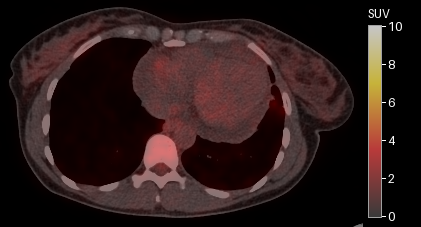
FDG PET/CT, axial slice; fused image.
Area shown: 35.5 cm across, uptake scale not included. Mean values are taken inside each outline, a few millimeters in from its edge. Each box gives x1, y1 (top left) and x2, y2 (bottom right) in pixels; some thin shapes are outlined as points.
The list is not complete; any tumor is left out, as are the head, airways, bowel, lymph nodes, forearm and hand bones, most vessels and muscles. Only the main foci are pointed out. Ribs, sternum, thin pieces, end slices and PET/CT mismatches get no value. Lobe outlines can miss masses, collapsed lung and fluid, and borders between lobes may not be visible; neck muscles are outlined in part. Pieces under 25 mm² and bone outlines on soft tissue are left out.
The slice passes through the chest.
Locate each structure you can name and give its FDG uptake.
Anatomy and uptake:
Left lower lobe: x1=182 y1=109 x2=284 y2=189; SUVmean about 0.6
Right lower lobe: x1=50 y1=69 x2=161 y2=184; SUVmean about 0.4
Right middle lobe: x1=71 y1=39 x2=149 y2=87; SUVmean about 0.4
Left upper lobe: x1=270 y1=88 x2=281 y2=110
Myocardium: outline 239,54 249,54 261,65 266,77 266,93 253,113 259,80 252,62 237,62 219,77 207,96 206,108 217,125 235,131 235,135 222,138 197,115 194,91 216,66; SUVmean about 1.4
Right atrium: x1=134 y1=63 x2=181 y2=108; SUVmean about 0.9
Left ventricle: x1=207 y1=62 x2=258 y2=127; SUVmean about 1.2
Right ventricle: x1=159 y1=48 x2=238 y2=93; SUVmean about 1.0
Aorta: x1=174 y1=125 x2=195 y2=148; SUVmean about 1.2
Inferior vena cava: x1=145 y1=102 x2=170 y2=118
Left deep back muscles: x1=163 y1=183 x2=213 y2=209; SUVmean about 0.6
Right deep back muscles: x1=110 y1=183 x2=155 y2=205; SUVmean about 0.6
Sternum: x1=164 y1=38 x2=184 y2=45
Vertebra: x1=132 y1=135 x2=183 y2=187; SUVmean about 2.5
Right ribs: x1=74 y1=39 x2=99 y2=58 and x1=48 y1=80 x2=56 y2=99 and x1=43 y1=116 x2=49 y2=135 and x1=45 y1=146 x2=53 y2=164 and x1=62 y1=176 x2=78 y2=189 and x1=102 y1=182 x2=119 y2=190
Left ribs: x1=248 y1=43 x2=270 y2=64 and x1=284 y1=94 x2=290 y2=115 and x1=282 y1=129 x2=289 y2=147 and x1=274 y1=153 x2=283 y2=168 and x1=250 y1=177 x2=266 y2=192 and x1=205 y1=189 x2=227 y2=196